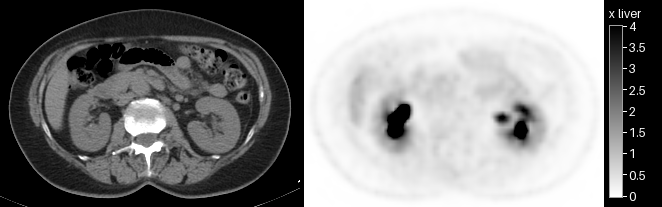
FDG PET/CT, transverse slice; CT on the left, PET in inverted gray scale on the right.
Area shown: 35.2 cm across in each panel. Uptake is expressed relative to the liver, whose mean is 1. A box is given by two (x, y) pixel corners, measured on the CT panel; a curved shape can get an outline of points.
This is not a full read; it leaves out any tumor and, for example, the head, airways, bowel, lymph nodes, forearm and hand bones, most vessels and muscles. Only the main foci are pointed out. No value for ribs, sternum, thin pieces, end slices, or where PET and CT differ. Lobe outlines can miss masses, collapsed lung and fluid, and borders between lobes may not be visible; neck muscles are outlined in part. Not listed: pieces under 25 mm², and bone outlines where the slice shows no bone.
Abdomen.
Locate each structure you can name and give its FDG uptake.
Left kidney (187, 97)-(240, 152): mean uptake 1.8 times the liver's. Right kidney (69, 95)-(110, 151): mean uptake 2.8 times the liver's. The liver is at (45, 59)-(68, 130), mean uptake on this slice 0.9 times the whole liver's mean. Aorta: (132, 80)-(149, 94). Inferior vena cava at (118, 93)-(132, 105). The left deep back muscles are at (154, 148)-(207, 182), mean uptake 0.4 times the liver's. Right deep back muscles, (90, 156)-(144, 182), mean uptake 0.5 times the liver's. The left psoas is at (169, 117)-(180, 138). The right psoas is at (112, 121)-(123, 143). The vertebrae (parts of two levels) are at (132, 99)-(159, 107) and (125, 117)-(164, 135) and outline (157, 142) (162, 145) (158, 150) (154, 150) (149, 154) (148, 166) (145, 154) (142, 152) (136, 153) (134, 150) (126, 149) (114, 153) (132, 144) (149, 148). Right ribs: (43, 123)-(49, 136) and (78, 156)-(87, 160). Left rib at (246, 129)-(253, 141).
Increased uptake in or close to the left kidney lies at (191, 113)-(205, 123) and (202, 103)-(231, 145); brightest of these: peak over 4 x liver, where the scale ends. Increased uptake in or close to the right kidney lies at (78, 102)-(107, 142); peak over 4 x liver, where the scale ends.